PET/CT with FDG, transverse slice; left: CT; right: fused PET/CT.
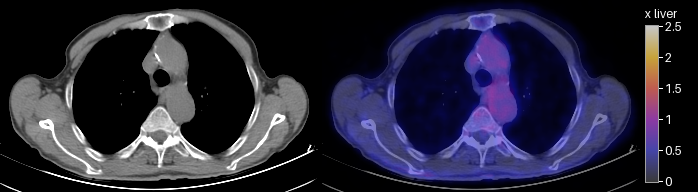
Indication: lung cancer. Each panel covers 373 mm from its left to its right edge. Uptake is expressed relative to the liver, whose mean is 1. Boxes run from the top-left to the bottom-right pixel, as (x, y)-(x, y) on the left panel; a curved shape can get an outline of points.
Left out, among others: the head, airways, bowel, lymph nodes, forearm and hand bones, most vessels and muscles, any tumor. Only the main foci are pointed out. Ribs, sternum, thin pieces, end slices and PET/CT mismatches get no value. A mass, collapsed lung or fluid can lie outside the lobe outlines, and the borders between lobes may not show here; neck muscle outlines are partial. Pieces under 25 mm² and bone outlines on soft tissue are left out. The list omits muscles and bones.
Thoracic level.
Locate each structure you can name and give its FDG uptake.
Lower lobe of the right lung at (107, 126)-(139, 152). Upper lobe of the left lung (172, 25)-(253, 152): about 0.2 x liver. Upper lobe of the right lung, (73, 30)-(157, 152), about 0.2 x liver. Aorta (155, 40)-(186, 74) and (167, 87)-(194, 121): about 0.7 x liver.